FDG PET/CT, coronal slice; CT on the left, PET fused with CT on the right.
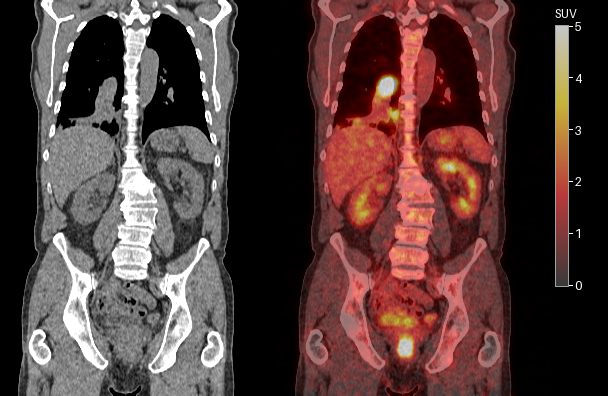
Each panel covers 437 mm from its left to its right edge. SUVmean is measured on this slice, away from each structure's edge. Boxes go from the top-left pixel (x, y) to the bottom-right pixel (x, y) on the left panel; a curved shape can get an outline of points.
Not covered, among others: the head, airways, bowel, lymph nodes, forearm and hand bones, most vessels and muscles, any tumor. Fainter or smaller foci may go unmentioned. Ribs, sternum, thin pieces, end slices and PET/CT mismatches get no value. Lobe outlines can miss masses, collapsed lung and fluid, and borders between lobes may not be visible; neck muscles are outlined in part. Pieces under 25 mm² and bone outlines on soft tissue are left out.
The plane lies in the back part of the trunk.
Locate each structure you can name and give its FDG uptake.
| Structure | Location | Uptake |
|---|---|---|
| right adrenal gland | (109, 158) to (113, 164) | - |
| urinary bladder | (106, 317) to (116, 324) | - |
| left kidney | (157, 158) to (203, 217) | SUVmean 2.6 |
| right kidney | (70, 173) to (114, 224) | SUVmean 2.3 |
| liver | (48, 126) to (113, 205) | SUVmean 1.9 |
| left lower lobe | (142, 56) to (208, 142) and (147, 45) to (150, 48) | SUVmean 0.6 |
| right lower lobe | outline (121, 64) (122, 93) (119, 99) (119, 106) (115, 106) (115, 94) (118, 91) (120, 81) (115, 76) (105, 76) (97, 84) (94, 98) (88, 97) (85, 91) (77, 91) (72, 93) (70, 97) (65, 95) (62, 98) (65, 83) (67, 82) (67, 73) (75, 73) (82, 77) (94, 79) (109, 73) and (67, 107) to (90, 113) and (104, 124) to (117, 134) and (57, 114) to (65, 123) | SUVmean 0.5 |
| right middle lobe | (58, 92) to (94, 119) | SUVmean 0.6 |
| left upper lobe | (147, 15) to (197, 65) | SUVmean 0.5 |
| right upper lobe | (67, 17) to (123, 78) | SUVmean 0.6 |
| spleen | (175, 126) to (212, 162) | SUVmean 1.8 |
| stomach | (150, 129) to (179, 149) | SUVmean 2.0 |
| aorta | (139, 49) to (158, 106) | SUVmean 1.5 |
| left deep back muscles | (139, 0) to (152, 10) | - |
| right deep back muscles | (114, 0) to (130, 12) | SUVmean 1.4 |
| left gluteus medius | (192, 250) to (223, 329) | SUVmean 0.7 |
| right gluteus medius | (29, 246) to (63, 329) | SUVmean 0.7 |
| left gluteus minimus | outline (189, 280) (189, 294) (191, 301) (202, 319) (202, 327) (197, 326) (190, 309) (186, 294) | - |
| right gluteus minimus | outline (67, 274) (70, 278) (71, 286) (62, 314) (58, 322) (43, 327) (49, 317) (53, 316) (63, 297) (65, 276) | - |
| left psoas | (156, 188) to (172, 250) | SUVmean 0.7 |
| left iliopsoas | (169, 251) to (191, 271) | SUVmean 0.7 |
| right psoas | (93, 193) to (119, 250) | SUVmean 0.8 |
| right iliacus | (68, 246) to (92, 269) | SUVmean 0.9 |
| left ilium, acetabulum and ischium | outline (200, 238) (207, 240) (207, 247) (191, 267) (183, 285) (184, 299) (191, 321) (190, 329) (177, 345) (172, 365) (162, 371) (152, 372) (148, 364) (161, 348) (172, 309) (171, 298) (166, 294) (168, 276) (169, 274) (179, 274) (189, 266) (194, 258) | SUVmean 1.3 |
| right ilium, acetabulum and ischium | outline (57, 233) (62, 233) (64, 236) (67, 254) (71, 262) (82, 272) (89, 274) (91, 288) (85, 295) (85, 311) (95, 348) (107, 362) (103, 369) (98, 369) (84, 357) (81, 347) (65, 326) (63, 317) (73, 280) (70, 268) (67, 266) (61, 251) (53, 243) (53, 236) | SUVmean 1.2 |
| sacrum | (114, 267) to (146, 279) and (159, 276) to (165, 290) and (93, 280) to (97, 286) | SUVmean 2.0 |
| left femur | (201, 332) to (223, 367) | SUVmean 0.5 |
| right femur | (29, 330) to (50, 365) | SUVmean 0.6 |
| left scapula | outline (219, 0) (226, 0) (230, 10) (216, 24) (214, 30) (216, 51) (214, 83) (219, 99) (219, 110) (215, 110) (212, 91) (214, 70) (213, 34) (208, 24) (201, 22) (200, 19) (205, 19) (206, 21) (213, 19) (219, 12) | SUVmean 0.8 |
| right scapula | outline (42, 0) (52, 0) (51, 7) (58, 17) (72, 15) (68, 20) (58, 24) (53, 45) (52, 100) (49, 106) (46, 101) (51, 85) (52, 45) (56, 23) (42, 7) | SUVmean 0.9 |
| vertebrae (parts of 17 levels) | (131, 0) to (138, 8) and (153, 2) to (156, 7) and (129, 9) to (142, 18) and (118, 13) to (132, 23) and (140, 15) to (149, 23) and (126, 28) to (144, 44) and (124, 45) to (143, 59) and (124, 58) to (138, 70) and (124, 71) to (136, 83) and (122, 86) to (137, 98) and (124, 99) to (137, 112) and (124, 114) to (137, 128) and (126, 133) to (135, 147) and (123, 150) to (139, 166) and (119, 169) to (148, 187) and (120, 184) to (156, 205) and (121, 208) to (156, 228) and (117, 225) to (151, 247) and (112, 246) to (150, 266) | SUVmean 2.0 |
| right ribs | (106, 11) to (116, 18) and (77, 21) to (85, 31) and (122, 26) to (126, 35) and (67, 43) to (73, 52) and (63, 62) to (67, 72) and (59, 83) to (64, 91) and (54, 101) to (60, 113) and (49, 126) to (54, 136) and (43, 150) to (47, 159) and (47, 182) to (50, 192) | - |
| left ribs | (169, 8) to (174, 10) and (152, 11) to (160, 18) and (186, 26) to (193, 37) and (145, 26) to (149, 35) and (195, 49) to (200, 59) and (200, 71) to (204, 82) and (202, 92) to (207, 100) and (205, 111) to (210, 125) and (210, 131) to (215, 144) and (215, 154) to (219, 164) and (213, 180) to (215, 189) | - |
On PET there is increased uptake at (167, 163) to (177, 170) and (184, 201) to (187, 205), in or next to the left kidney (highest among them: peak above SUV 5, the top of the scale).
Focal uptake in the right lung field, in or next to the right lower lobe, at (98, 75) to (121, 100): peak above SUV 5, the top of the scale. Focal uptake in the chest, right of the midline, at (111, 109) to (122, 119): peak SUV 4.5 in this picture.
Further areas of uptake in the abdomen or pelvis: (121, 338) to (134, 356); peak above SUV 5, the top of the scale.